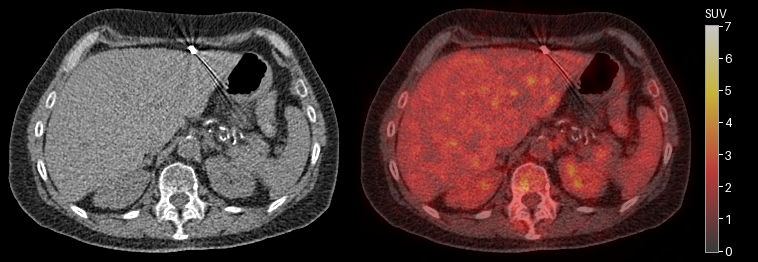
FDG PET/CT, axial view; CT on the left, PET fused with CT on the right.
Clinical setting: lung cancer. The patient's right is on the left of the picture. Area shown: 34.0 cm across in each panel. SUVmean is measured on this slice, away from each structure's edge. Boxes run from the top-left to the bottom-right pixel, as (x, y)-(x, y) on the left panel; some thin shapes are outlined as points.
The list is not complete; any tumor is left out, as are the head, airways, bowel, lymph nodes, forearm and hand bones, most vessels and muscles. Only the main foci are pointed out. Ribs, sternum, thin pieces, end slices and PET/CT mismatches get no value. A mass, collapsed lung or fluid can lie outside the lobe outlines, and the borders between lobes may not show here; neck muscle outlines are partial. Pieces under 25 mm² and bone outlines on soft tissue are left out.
Abdominal level.
Left adrenal: (205, 131)-(221, 150). Right adrenal at (142, 154)-(153, 167). Left kidney (206, 156)-(254, 198): mean SUV 2.5. Right kidney (92, 170)-(150, 207): mean SUV 2.3. Liver, (45, 48)-(241, 201), mean SUV 2.2. Pancreas: (249, 134)-(267, 153). The spleen is at (228, 106)-(310, 198), mean SUV 1.9. The stomach with its contents is at (223, 53)-(271, 125), mean SUV 0.6. The aorta is at (177, 137)-(199, 156), mean SUV 1.4. The IVC is at (146, 134)-(168, 153), mean SUV 2.1. The left paraspinal muscles are at (189, 210)-(254, 236), mean SUV 1.0. Right paraspinal muscles, (100, 216)-(173, 236), mean SUV 1.2. Vertebrae (parts of two levels) (154, 162)-(207, 219) and (183, 210)-(194, 218) and (166, 211)-(185, 238): mean SUV 2.8. Right ribs: (46, 91)-(54, 107) and (35, 122)-(42, 135) and (37, 160)-(45, 178) and (71, 205)-(85, 216) and (123, 211)-(136, 218). The left ribs are at (297, 80)-(305, 95) and (308, 106)-(314, 121) and (312, 143)-(319, 162) and (269, 196)-(285, 210) and (226, 207)-(242, 212).